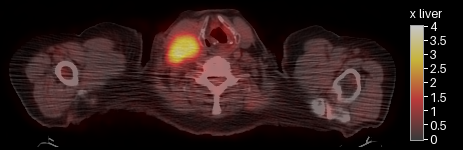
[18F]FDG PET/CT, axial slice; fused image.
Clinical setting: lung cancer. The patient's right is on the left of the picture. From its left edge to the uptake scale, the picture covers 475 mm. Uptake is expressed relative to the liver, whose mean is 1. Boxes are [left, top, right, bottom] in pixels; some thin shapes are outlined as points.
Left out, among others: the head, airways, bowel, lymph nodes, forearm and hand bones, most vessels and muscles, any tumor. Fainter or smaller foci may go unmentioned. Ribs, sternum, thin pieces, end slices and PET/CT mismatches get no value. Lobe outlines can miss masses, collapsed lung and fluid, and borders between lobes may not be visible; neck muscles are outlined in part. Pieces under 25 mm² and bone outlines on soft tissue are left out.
The slice passes through the lower neck.
[{"structure": "left deep back muscles (part)", "location": "[222, 89, 242, 110]", "uptake": "mean uptake 0.4 times the liver's"}, {"structure": "right deep back muscles (part)", "location": "[187, 88, 209, 108]", "uptake": "mean uptake 0.4 times the liver's"}, {"structure": "left clavicle", "location": "[312, 99, 324, 114]"}, {"structure": "left humerus", "location": "[333, 68, 359, 104]", "uptake": "mean uptake 0.3 times the liver's"}, {"structure": "right humerus", "location": "[55, 61, 77, 85]", "uptake": "mean uptake 0.5 times the liver's"}, {"structure": "left scapula", "location": "[325, 97, 348, 120]"}, {"structure": "cervical vertebrae (parts of two levels)", "location": "[203, 57, 228, 68] and outline 227,66 230,70 236,70 239,75 248,75 227,86 219,94 219,112 213,113 214,94 186,74 205,67 219,69"}]
Focal uptake in the lower neck, right of the midline, in front of the spine, at [167, 34, 200, 65]: peak uptake 3.4 times the liver's mean.